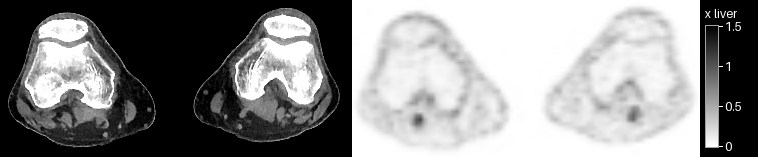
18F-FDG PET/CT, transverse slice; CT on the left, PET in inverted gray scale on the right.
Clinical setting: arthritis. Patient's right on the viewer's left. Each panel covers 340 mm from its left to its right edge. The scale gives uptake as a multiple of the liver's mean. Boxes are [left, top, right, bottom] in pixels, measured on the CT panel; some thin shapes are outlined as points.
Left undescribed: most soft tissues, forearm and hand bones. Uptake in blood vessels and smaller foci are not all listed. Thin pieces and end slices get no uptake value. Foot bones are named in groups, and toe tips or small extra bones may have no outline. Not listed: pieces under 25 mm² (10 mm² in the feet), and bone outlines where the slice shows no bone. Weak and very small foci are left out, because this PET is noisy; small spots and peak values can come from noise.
Level of the knees.
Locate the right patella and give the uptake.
At [40, 19, 86, 41]; mean uptake 0.1 times the liver's.
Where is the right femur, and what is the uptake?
At [24, 40, 114, 107]; mean uptake 0.1 times the liver's.
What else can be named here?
Left femur: [235, 37, 323, 104]; mean uptake 0.1 times the liver's
Left patella: [265, 14, 310, 38]; mean uptake 0.1 times the liver's